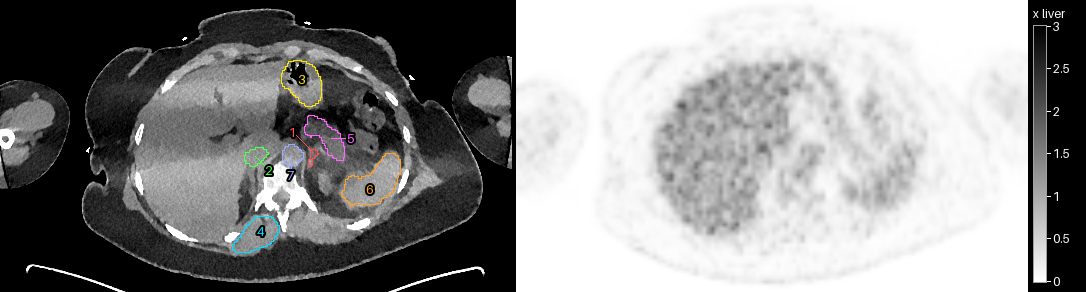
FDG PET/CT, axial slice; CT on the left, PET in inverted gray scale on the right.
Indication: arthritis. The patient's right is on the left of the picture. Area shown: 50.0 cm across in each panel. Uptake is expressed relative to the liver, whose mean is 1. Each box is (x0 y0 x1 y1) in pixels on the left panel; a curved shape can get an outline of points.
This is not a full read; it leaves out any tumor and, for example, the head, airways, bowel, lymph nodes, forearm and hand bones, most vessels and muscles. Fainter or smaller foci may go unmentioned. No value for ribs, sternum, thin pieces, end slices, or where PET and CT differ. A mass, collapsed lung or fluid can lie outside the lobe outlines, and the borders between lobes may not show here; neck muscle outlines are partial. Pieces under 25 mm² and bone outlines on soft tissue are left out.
The slice passes through the abdomen.
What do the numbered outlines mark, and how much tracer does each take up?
1: left adrenal gland
2: inferior vena cava, mean uptake 0.8 times the liver's
3: stomach, mean uptake 0.6 times the liver's
4: right deep back muscles, mean uptake 0.2 times the liver's
5: pancreas, mean uptake 0.6 times the liver's
6: spleen, mean uptake 0.8 times the liver's
7: aorta, mean uptake 0.8 times the liver's
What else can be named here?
Right adrenal gland: (242 167 254 192)
Left kidney: (316 167 335 197)
Liver: (141 60 287 237); mean uptake on this slice 1.0 times the whole liver's mean
Portal and splenic vein: (224 135 238 146) and (315 141 321 149)
Left deep back muscles: (288 211 340 241); mean uptake 0.2 times the liver's
Right humerus: (0 129 14 149)
Vertebrae (parts of two levels): (262 164 303 209) and (281 216 286 234); mean uptake 0.6 times the liver's
Right ribs: (161 80 174 92) and (135 124 143 144) and (135 173 142 193) and (255 196 262 208) and (166 225 197 241) and (225 232 238 241)
Left ribs: (354 65 360 72) and (386 91 397 106) and (403 127 410 143) and (398 170 408 192) and (300 189 315 209) and (348 219 368 229)